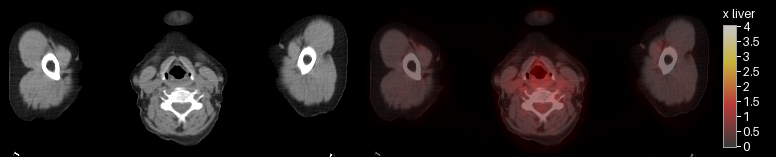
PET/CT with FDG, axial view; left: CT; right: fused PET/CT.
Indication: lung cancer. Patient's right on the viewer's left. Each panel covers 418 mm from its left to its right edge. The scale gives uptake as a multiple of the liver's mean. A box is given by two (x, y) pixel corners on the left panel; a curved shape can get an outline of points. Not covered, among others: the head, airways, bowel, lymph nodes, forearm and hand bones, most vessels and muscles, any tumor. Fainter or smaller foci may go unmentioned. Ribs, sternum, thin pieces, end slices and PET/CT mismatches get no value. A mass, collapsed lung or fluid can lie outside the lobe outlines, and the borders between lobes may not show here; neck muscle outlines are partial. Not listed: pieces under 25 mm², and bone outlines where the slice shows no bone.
The slice passes through the middle of the neck.
The left humerus is at (298, 47)-(315, 73), mean uptake 0.2 times the liver's. Right humerus, (42, 53)-(59, 79), mean uptake 0.2 times the liver's. The cervical vertebra is at (161, 90)-(201, 121).